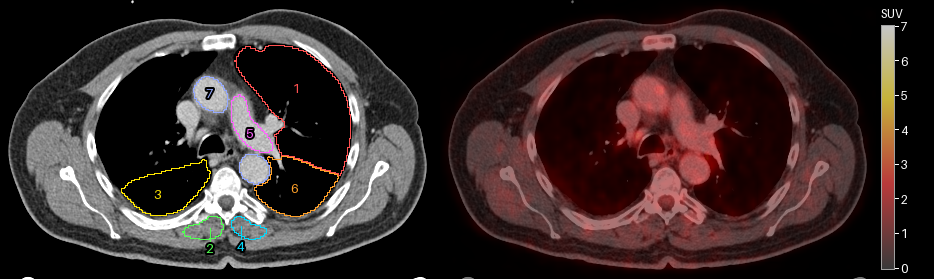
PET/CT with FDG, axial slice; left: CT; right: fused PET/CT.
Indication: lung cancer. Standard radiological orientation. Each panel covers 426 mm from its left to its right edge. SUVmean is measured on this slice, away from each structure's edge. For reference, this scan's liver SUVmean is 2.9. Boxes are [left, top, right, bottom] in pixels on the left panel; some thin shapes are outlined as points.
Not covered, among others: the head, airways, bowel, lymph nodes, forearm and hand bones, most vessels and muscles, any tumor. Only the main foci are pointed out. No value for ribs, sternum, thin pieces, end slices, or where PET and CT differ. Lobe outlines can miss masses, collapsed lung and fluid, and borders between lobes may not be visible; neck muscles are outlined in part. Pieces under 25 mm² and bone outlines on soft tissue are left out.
Chest.
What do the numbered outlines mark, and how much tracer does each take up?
1: left upper lobe, SUVmean 0.5, well below the liver
2: right deep back muscles, SUVmean 1.0
3: right lower lobe, SUVmean 0.7, well below the liver
4: left deep back muscles, SUVmean 1.1
5: pulmonary artery, SUVmean 1.7, below the liver
6: left lower lobe, SUVmean 0.7, well below the liver
7: aorta, SUVmean 1.8, below the liver
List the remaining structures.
Right upper lobe: [96, 53, 213, 189]; SUVmean 0.5, well below the liver
Left scapula: outline 379,161 385,162 388,165 387,169 373,179 369,193 363,202 346,213 336,225 333,233 329,235 327,232 330,226 364,197
Right scapula: outline 66,167 73,170 86,202 106,218 117,237 111,235 110,227 105,219 84,203 76,185 60,176 61,169
Sternum: [203, 34, 235, 49]
Vertebrae (parts of two levels): [210, 168, 240, 195] and [231, 193, 261, 223] and [208, 197, 220, 209] and [207, 207, 237, 223] and [196, 214, 206, 221]
Right ribs: [97, 77, 120, 109] and [87, 134, 95, 161] and [97, 173, 112, 196] and outline 208,190 211,195 209,202 192,220 167,229 142,227 124,212 129,210 151,220 175,219 197,205
Left ribs: [296, 42, 330, 69] and [348, 96, 358, 122] and [347, 145, 357, 169] and [319, 183, 347, 218] and [241, 189, 265, 219]